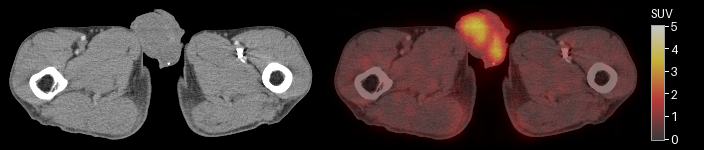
PET/CT with FDG, transverse slice; left: CT; right: fused PET/CT.
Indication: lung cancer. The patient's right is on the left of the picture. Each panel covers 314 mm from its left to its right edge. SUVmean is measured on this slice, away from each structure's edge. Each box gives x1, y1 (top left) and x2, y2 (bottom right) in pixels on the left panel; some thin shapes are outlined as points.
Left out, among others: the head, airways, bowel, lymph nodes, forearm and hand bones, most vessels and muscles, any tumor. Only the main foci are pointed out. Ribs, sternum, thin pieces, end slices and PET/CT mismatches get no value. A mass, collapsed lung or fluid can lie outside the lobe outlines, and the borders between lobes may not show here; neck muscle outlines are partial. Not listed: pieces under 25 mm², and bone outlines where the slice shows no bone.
Level of the upper thighs, below the pelvic bones.
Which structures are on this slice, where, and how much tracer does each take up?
| Structure | Location | Uptake |
|---|---|---|
| left gluteus maximus | x1=219 y1=100 x2=272 y2=121 | SUVmean 0.4 |
| right gluteus maximus | x1=49 y1=94 x2=109 y2=127 | SUVmean 0.5 |
| left femur | x1=262 y1=62 x2=292 y2=93 | SUVmean 0.3 |
| right femur | x1=29 y1=66 x2=67 y2=99 | SUVmean 0.4 |